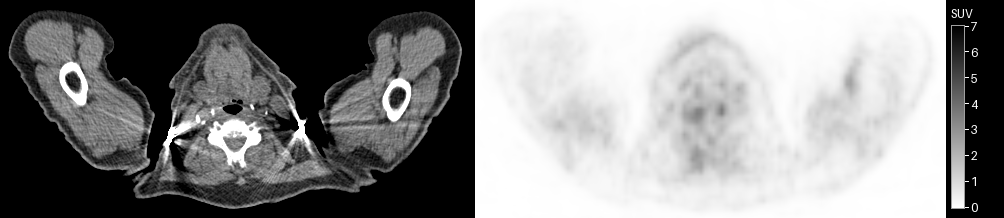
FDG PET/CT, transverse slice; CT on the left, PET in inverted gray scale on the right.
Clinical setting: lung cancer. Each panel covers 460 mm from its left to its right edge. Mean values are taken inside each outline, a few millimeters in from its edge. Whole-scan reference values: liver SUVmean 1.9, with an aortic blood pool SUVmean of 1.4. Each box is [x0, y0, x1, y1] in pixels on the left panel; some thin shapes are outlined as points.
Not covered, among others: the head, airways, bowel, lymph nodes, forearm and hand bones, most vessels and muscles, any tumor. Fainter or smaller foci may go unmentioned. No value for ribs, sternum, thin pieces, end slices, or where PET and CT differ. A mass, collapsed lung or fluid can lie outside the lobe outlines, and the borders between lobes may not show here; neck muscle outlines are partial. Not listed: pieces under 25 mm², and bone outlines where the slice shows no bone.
Level of the middle cervical spine.
Anatomy and uptake:
Left humerus: [382, 77, 410, 122]; SUVmean 0.5
Right humerus: [59, 61, 87, 106]; SUVmean 0.5
Cervical vertebra: [208, 121, 259, 166]; SUVmean 1.6
Focal uptake at the level of the middle of the neck, near the midline, in front of the spine, at [242, 104, 249, 115]: peak SUV 3.6 in this picture. A focus of increased uptake lies at the level of the middle of the neck, right of the midline, next to the spine, at [211, 107, 229, 123]; peak SUV 3.5 in this picture. A focus of increased uptake lies at the level of the middle of the neck, right of the midline, next to the spine, at [217, 149, 225, 160]; peak SUV 2.9 in this picture. At the edge of a vertebra, degenerative change or muscle can take up FDG; infection, inflammation or a tumor can look the same.